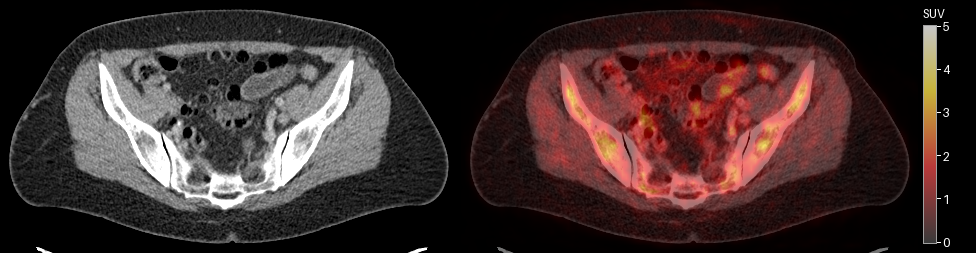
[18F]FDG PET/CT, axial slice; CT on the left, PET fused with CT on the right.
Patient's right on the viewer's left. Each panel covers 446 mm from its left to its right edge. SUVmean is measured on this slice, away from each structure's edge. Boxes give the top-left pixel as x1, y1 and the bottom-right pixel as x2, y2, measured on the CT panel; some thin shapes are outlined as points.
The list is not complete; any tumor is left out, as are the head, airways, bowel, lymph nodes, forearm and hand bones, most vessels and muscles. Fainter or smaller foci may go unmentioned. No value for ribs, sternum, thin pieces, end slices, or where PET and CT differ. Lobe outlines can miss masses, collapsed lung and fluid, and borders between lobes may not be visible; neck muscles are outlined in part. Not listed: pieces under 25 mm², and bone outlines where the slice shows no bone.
The slice passes through the pelvis.
Left iliac artery: x1=276 y1=97 x2=283 y2=107. The left iliac vein is at x1=277 y1=111 x2=289 y2=122. Right iliac vein: x1=168 y1=100 x2=178 y2=113. Left gluteus maximus, outline 365,146 378,148 378,159 369,167 317,182 293,198 279,201 279,194 317,163, SUVmean 0.6. The right gluteus maximus is at outline 76,143 106,152 108,156 127,163 166,186 181,204 167,204 126,182 91,172 74,156, SUVmean 0.9. The left gluteus medius is at x1=319 y1=71 x2=386 y2=155, SUVmean 0.8. Right gluteus medius, outline 77,74 84,77 87,99 93,110 132,149 135,154 132,161 109,148 80,141 73,135 68,122 67,94 71,79, SUVmean 1.0. Left gluteus minimus, outline 357,66 369,69 360,102 347,118 330,127 331,122 341,116 347,107 351,76, SUVmean 0.8. Right gluteus minimus, outline 90,66 96,72 102,105 121,131 100,116 91,104 87,85 87,69, SUVmean 0.6. The left iliopsoas is at x1=284 y1=57 x2=347 y2=119, SUVmean 0.8. Right iliopsoas x1=111 y1=66 x2=167 y2=122: SUVmean 1.0. Left ilium, outline 350,60 352,73 346,105 340,115 321,131 309,158 286,182 282,182 282,154 291,129 313,116 328,101, SUVmean 2.1. Right ilium, outline 100,63 112,77 119,99 137,119 155,129 161,137 169,159 169,181 166,184 151,175 140,162 127,131 103,104, SUVmean 2.2. The sacrum is at outline 282,134 286,134 286,141 279,152 281,184 273,190 268,188 263,193 251,193 243,201 222,208 203,196 185,196 171,185 173,165 165,139 172,142 189,165 189,172 184,176 188,185 206,185 213,173 239,176 242,182 256,185 264,181 264,163, SUVmean 1.8.